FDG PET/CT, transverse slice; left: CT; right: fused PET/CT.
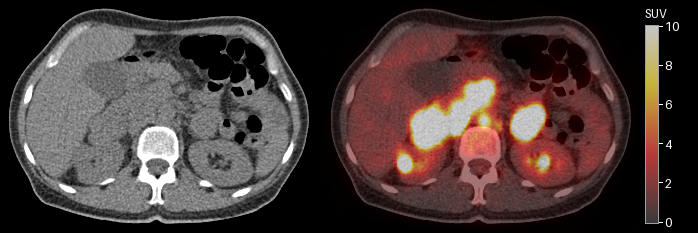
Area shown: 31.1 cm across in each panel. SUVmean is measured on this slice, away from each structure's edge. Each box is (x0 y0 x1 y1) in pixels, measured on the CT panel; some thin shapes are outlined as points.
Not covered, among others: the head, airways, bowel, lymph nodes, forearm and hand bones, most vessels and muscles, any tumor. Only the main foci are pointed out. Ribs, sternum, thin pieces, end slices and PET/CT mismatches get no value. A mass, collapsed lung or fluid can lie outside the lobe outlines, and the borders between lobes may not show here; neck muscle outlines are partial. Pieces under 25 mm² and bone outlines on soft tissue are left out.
Abdominal level.
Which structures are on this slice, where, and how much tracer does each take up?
Gallbladder, (84 60 124 98), SUVmean 0.8, below the liver. The left kidney is at (188 139 252 184), SUVmean 2.7, above the liver. Right kidney: (73 140 124 182). Liver: (27 28 135 176). The pancreas is at (142 62 170 79), SUVmean 1.8, similar to the liver. Spleen, (255 131 287 176), SUVmean 2.0, above the liver. Aorta at (158 103 175 121). Inferior vena cava: (122 93 147 128). Left deep back muscles, (164 180 221 210), SUVmean 0.8. Right deep back muscles, (85 179 149 209), SUVmean 0.8. Vertebrae (parts of two levels), (138 126 177 181) and (168 166 175 181) and (142 174 170 202), SUVmean 2.6. The right ribs are at (48 59 56 65) and (25 85 32 102) and (25 143 33 161) and (101 179 112 184) and (59 185 73 192). Left ribs at (281 83 290 99) and (284 142 292 161) and (200 180 210 185) and (234 188 249 195).
On PET there is increased uptake at (203 152 230 174), in or next to the left kidney (peak above SUV 10, the top of the scale).
There is increased uptake at (74 77 179 174) and (187 104 224 144) (brightest of these: peak above SUV 10, the top of the scale).